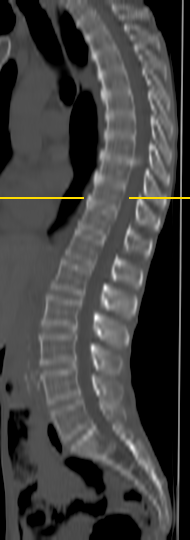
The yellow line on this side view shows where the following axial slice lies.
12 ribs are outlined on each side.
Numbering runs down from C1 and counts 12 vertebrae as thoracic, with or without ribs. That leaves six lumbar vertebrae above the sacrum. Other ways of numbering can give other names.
Level: T11.
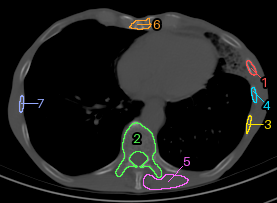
Axial CT, bone window.
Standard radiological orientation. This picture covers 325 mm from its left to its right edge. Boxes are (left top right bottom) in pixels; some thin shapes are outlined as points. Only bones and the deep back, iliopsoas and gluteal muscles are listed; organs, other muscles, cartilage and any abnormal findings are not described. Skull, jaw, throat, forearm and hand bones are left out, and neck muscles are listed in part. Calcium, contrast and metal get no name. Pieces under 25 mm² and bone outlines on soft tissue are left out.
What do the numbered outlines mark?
1: left rib 7
2: T11
3: left rib 9
4: left rib 8
5: left paraspinal muscles
6: sternum
7: right rib 8
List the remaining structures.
Part of T10: (135 171 142 189)
Left rib 6: (224 36 240 48)
Left rib 10: (201 155 231 175)
Left rib 11: (155 153 179 172)
Right rib 6: (41 27 55 41)
Right rib 7: (20 62 29 80)
Right rib 9: (22 124 28 143)
Right rib 10: (43 162 65 180)
Right rib 11: (95 155 122 174)
Right paraspinal muscles: (94 173 133 188)